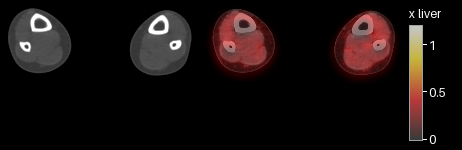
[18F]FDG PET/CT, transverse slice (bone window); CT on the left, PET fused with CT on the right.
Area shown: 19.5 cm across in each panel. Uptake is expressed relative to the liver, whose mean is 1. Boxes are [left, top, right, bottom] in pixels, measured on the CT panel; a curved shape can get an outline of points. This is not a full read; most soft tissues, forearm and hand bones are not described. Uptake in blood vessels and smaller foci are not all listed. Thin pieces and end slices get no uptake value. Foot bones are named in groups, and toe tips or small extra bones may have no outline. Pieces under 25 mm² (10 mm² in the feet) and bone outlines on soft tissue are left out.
Lower legs.
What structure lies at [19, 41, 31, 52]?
Right fibula.
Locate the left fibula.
At [169, 39, 181, 50].
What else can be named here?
Right tibia: [29, 13, 51, 32]; about 0.1 x liver
Left tibia: [148, 14, 169, 35]; about 0.1 x liver